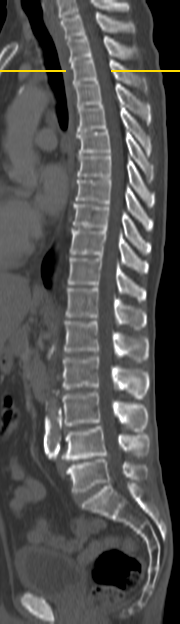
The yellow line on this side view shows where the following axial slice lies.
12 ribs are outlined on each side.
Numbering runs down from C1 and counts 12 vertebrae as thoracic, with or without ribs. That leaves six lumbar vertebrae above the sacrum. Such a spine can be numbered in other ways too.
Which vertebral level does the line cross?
The slice is at T4.
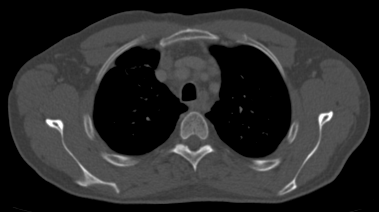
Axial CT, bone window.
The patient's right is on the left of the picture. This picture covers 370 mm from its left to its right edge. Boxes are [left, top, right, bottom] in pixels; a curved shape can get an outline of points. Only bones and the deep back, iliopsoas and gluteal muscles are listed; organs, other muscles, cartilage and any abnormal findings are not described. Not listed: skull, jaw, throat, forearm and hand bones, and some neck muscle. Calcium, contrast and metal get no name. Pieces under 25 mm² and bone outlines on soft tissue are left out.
T4 vertebra at [180, 112, 207, 139] and outline 179,144 186,146 191,152 198,151 203,146 210,146 213,150 200,157 194,168 186,157 168,151. The left 2nd rib is at [242, 35, 285, 77]. Left 3rd rib at [287, 122, 297, 143]. The left 4th rib is at [249, 159, 278, 171]. The right 2nd rib is at [96, 39, 137, 81]. The right 3rd rib is at [84, 115, 94, 138]. Right 4th rib: [102, 153, 137, 165]. The sternum is at [161, 28, 217, 45]. Left scapula at outline 328,111 332,112 332,117 322,127 316,150 299,171 296,186 287,192 279,193 294,177 315,146 319,137 318,116. Right scapula: outline 48,118 62,121 64,143 78,161 99,179 115,183 118,191 105,184 81,185 77,182 82,176 81,169 63,146 59,132 47,125 45,121. The left deep back muscles are at [199, 156, 229, 180]. Right deep back muscles at [156, 156, 191, 180].